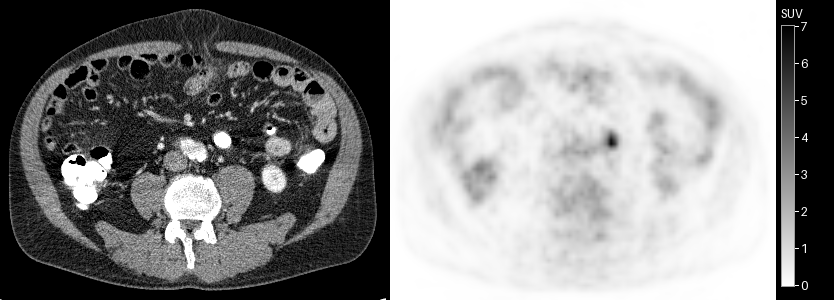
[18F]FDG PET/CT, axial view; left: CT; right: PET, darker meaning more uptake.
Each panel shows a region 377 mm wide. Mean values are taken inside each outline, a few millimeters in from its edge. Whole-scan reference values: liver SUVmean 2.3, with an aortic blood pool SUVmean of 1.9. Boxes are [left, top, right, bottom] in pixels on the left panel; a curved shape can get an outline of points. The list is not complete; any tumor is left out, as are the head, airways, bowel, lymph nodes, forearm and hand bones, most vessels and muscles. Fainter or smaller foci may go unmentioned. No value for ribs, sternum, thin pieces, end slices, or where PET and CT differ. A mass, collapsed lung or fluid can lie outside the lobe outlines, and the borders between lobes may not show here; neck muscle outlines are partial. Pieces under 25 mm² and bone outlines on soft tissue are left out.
Abdominal level.
Left kidney: [262, 165, 286, 192]. Left common iliac artery at [194, 144, 204, 160]. The right common iliac artery is at [180, 139, 193, 154]. Inferior vena cava [164, 150, 186, 171]: SUVmean 1.5, below the liver. Left deep back muscles [199, 233, 267, 278]: SUVmean 0.7. Right deep back muscles [116, 236, 183, 277]: SUVmean 0.7. Left psoas [216, 167, 252, 220]: SUVmean 0.7. The right psoas is at [133, 173, 164, 217], SUVmean 0.7. Vertebrae (parts of two levels): [165, 176, 219, 243] and outline 173,229 183,230 184,238 190,239 192,242 190,247 193,253 192,268 188,268 184,241 179,237 173,238 171,235 and [194, 230, 207, 241].
There is increased uptake outside the named organs at [217, 134, 226, 146] (peak SUV 6.6 in this picture).